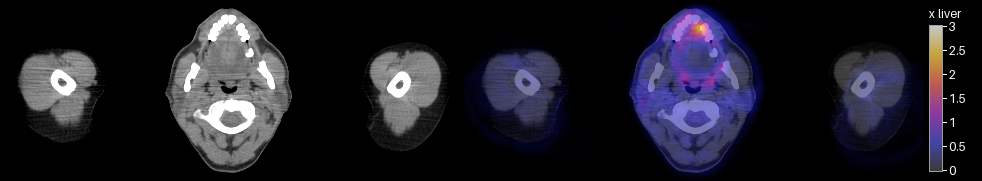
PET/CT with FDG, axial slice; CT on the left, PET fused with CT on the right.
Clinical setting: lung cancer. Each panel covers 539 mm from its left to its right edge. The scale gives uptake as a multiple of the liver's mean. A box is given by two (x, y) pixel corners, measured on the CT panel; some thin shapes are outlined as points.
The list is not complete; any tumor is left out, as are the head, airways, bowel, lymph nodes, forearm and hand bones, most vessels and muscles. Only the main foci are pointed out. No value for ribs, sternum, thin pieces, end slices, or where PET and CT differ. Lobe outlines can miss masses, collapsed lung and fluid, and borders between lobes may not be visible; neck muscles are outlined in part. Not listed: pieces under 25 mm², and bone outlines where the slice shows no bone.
Level of the upper cervical spine.
Left humerus (388, 71)-(410, 96): about 0.2 x liver. Right humerus (51, 70)-(74, 94): about 0.3 x liver. Cervical vertebrae (parts of two levels): (225, 100)-(239, 110) and outline (218, 101) (223, 106) (217, 118) (220, 124) (231, 129) (245, 123) (248, 125) (237, 132) (228, 133) (219, 130) (206, 119) (194, 115) (199, 110) (207, 116) (210, 106) and (239, 101)-(253, 119).
A focus of increased uptake lies at the level of the upper neck, over 4 cm in front of the spine, near the midline, at (227, 22)-(243, 35); up to 2.4 x liver.